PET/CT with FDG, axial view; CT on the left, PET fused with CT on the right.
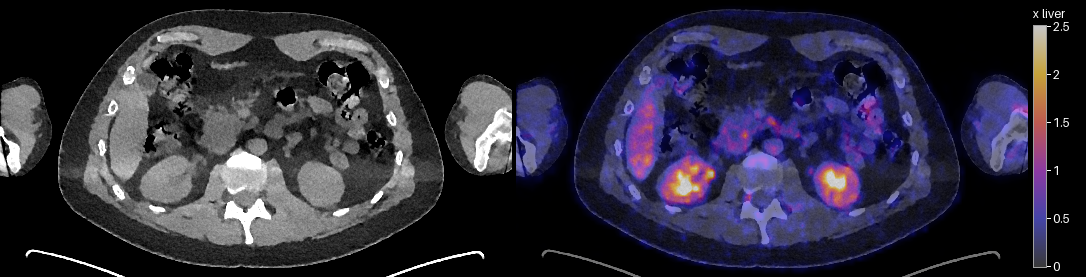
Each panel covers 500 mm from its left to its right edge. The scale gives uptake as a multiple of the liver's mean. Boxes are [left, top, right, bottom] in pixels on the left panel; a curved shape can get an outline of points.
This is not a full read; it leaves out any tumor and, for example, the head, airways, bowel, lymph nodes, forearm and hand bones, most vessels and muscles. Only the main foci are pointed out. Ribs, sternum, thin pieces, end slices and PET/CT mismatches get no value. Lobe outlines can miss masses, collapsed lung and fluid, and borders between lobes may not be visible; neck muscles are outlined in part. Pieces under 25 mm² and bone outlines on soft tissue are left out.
Abdomen.
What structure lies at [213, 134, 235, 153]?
Inferior vena cava, mean uptake 0.8 times the liver's.
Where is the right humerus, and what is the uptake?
At [0, 126, 20, 171]; mean uptake 0.2 times the liver's.
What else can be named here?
Right kidney: [141, 155, 192, 201]; mean uptake 1.8 times the liver's
Left humerus: [474, 108, 511, 170]; mean uptake 0.2 times the liver's
Gallbladder: [138, 71, 152, 82]
Liver: [110, 88, 148, 179]; mean uptake on this slice 1.0 times the whole liver's mean
Left psoas: [269, 164, 287, 196]; mean uptake 0.2 times the liver's
Left kidney: [299, 163, 343, 205]; mean uptake 1.7 times the liver's
Left deep back muscles: [254, 207, 327, 243]; mean uptake 0.2 times the liver's
Aorta: [249, 137, 266, 154]; mean uptake 0.8 times the liver's
Vertebrae (parts of two levels): [224, 152, 264, 174] and [247, 185, 261, 190] and [255, 198, 271, 220] and [221, 200, 234, 220] and outline 235,206 244,214 253,206 257,206 260,212 260,217 252,217 248,223 248,231 252,238 251,244 245,242 244,223 238,217 230,217
Left ribs: [380, 80, 388, 86] and [388, 112, 396, 125] and [397, 152, 402, 165] and [371, 192, 382, 202] and [334, 209, 348, 216]
Right deep back muscles: [163, 210, 242, 243]; mean uptake 0.2 times the liver's
Right psoas: [206, 169, 220, 199]
Right ribs: [123, 67, 134, 83] and [107, 101, 117, 112] and [98, 140, 105, 154] and [112, 186, 123, 199] and [149, 206, 163, 211]
Pancreas: [206, 114, 241, 133]; mean uptake 0.6 times the liver's
Increased uptake in or close to the left kidney lies at [309, 170, 329, 190]; peak over 2.5 x liver, where the scale ends. On PET there is increased uptake at [159, 172, 182, 195] and [192, 171, 197, 177], in or next to the right kidney (brightest of these: peak over 2.5 x liver, where the scale ends).